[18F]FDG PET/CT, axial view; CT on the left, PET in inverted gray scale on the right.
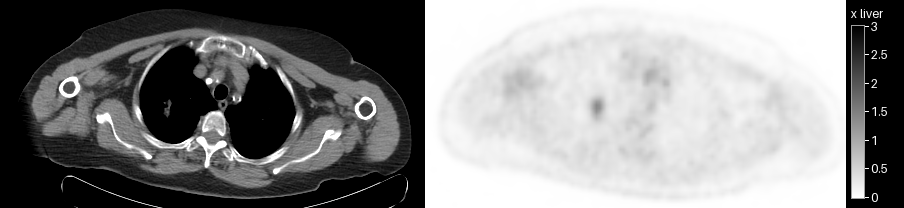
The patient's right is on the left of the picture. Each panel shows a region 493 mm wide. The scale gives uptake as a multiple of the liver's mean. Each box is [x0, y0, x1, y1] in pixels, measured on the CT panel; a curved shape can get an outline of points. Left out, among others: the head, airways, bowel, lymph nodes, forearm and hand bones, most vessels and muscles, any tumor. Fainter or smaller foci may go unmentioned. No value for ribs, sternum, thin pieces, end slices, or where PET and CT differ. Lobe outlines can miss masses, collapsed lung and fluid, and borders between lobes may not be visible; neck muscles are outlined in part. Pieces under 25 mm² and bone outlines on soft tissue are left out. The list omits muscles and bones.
Chest.
[{"structure": "lower lobe of the left lung", "location": "[235, 144, 266, 158]"}, {"structure": "upper lobe of the left lung", "location": "[225, 67, 293, 153]", "uptake": "about 0.2 x liver"}, {"structure": "upper lobe of the right lung", "location": "[141, 49, 215, 143]", "uptake": "about 0.3 x liver"}]